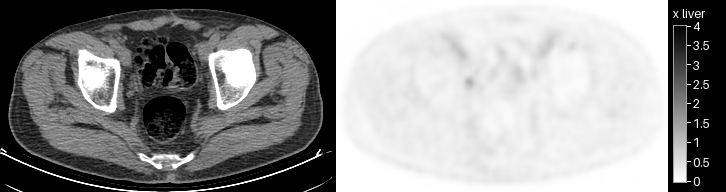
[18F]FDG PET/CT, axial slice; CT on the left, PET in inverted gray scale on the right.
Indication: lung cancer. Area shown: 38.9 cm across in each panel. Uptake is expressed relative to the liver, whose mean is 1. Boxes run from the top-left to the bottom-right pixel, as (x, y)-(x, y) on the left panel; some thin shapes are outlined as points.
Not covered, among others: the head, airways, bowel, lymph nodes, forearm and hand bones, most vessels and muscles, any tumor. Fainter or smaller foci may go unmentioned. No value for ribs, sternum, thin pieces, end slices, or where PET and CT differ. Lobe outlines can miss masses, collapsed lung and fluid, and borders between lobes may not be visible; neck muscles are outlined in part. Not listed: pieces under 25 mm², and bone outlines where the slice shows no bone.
The slice passes through the pelvis.
Structures:
Left external iliac or femoral artery: (210, 34)-(219, 45)
Right external iliac or femoral artery: (109, 39)-(118, 49)
Left external iliac or femoral vein: (199, 41)-(213, 60)
Right external iliac vein: (117, 47)-(129, 66)
Left gluteus maximus: (196, 113)-(298, 166); mean uptake 0.2 times the liver's
Right gluteus maximus: (39, 120)-(140, 168); mean uptake 0.3 times the liver's
Left gluteus medius: (246, 56)-(304, 119); mean uptake 0.3 times the liver's
Right gluteus medius: (23, 66)-(68, 122); mean uptake 0.3 times the liver's
Left gluteus minimus: (243, 49)-(279, 107); mean uptake 0.2 times the liver's
Right gluteus minimus: outline (55, 58) (61, 61) (66, 77) (88, 103) (89, 108) (76, 106) (57, 90) (51, 75) (51, 61); mean uptake 0.3 times the liver's
Left iliopsoas: (219, 27)-(268, 49); mean uptake 0.3 times the liver's
Right iliopsoas: (60, 34)-(114, 58); mean uptake 0.3 times the liver's
Left ilium and acetabulum: (209, 49)-(255, 109); mean uptake 0.1 times the liver's
Right ilium and acetabulum: (78, 50)-(119, 112); mean uptake 0.2 times the liver's
Coccyx or lowest sacrum: (139, 154)-(192, 167); mean uptake 0.2 times the liver's